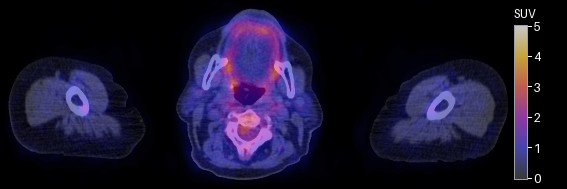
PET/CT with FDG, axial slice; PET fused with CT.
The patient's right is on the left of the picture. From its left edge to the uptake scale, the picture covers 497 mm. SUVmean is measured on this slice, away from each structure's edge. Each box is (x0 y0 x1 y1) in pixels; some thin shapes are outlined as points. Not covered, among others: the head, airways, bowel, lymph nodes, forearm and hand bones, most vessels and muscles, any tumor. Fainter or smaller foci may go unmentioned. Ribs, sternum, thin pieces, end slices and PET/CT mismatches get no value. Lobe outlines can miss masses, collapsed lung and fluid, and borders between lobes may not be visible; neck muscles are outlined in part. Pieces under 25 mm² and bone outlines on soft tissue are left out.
Level of the upper cervical spine.
| Structure | Location | Uptake |
|---|---|---|
| left humerus | (426 91 454 120) | SUVmean 0.9 |
| right humerus | (66 86 88 115) | SUVmean 1.0 |
| cervical vertebra | (226 110 271 156) | SUVmean 2.4 |